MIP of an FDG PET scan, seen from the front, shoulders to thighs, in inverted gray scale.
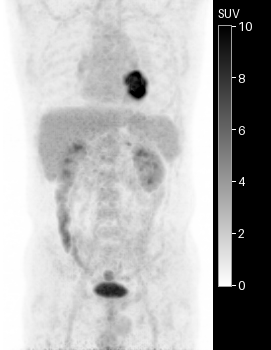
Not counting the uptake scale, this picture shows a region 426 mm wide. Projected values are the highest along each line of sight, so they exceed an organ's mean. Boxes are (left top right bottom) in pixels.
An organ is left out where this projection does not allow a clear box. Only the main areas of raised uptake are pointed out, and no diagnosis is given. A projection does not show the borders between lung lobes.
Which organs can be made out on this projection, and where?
Visible uptake, head to foot:
Liver: (35 106 137 183); around SUV 3.1 as projected
Spleen: (124 112 179 167); around SUV 2.6 as projected
Right kidney: (52 134 89 186); SUV up to 6.4 here
Left kidney: (129 142 166 192); SUV up to 6.1 here
Bladder: (92 280 130 300); SUV up to 8.9 here
Increased uptake in the chest, left of the midline covers (122 69 148 101) (peak above the display maximum of SUV 10).
Further areas of uptake project over the abdomen or pelvis at (59 212 70 248) and (104 271 113 281); brightest of these: SUV up to 6.0 here.